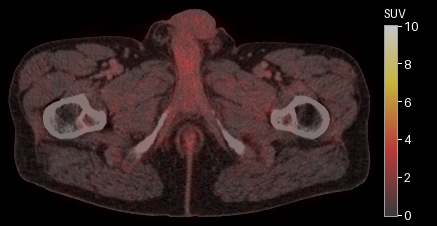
PET/CT with FDG, axial slice; fused image.
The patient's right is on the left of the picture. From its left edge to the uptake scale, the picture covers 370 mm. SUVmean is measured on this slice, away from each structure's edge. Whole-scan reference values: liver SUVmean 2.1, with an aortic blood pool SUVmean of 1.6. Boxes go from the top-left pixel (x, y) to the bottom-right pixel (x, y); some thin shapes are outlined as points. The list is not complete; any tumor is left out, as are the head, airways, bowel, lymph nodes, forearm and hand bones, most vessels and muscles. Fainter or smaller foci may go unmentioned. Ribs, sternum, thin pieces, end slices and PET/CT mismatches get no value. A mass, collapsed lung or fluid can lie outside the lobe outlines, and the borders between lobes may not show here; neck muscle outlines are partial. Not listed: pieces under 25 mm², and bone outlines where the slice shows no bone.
Pelvis.
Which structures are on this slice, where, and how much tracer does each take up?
Left gluteus maximus (218, 149) to (343, 200): mean SUV 0.5. The right gluteus maximus is at (41, 147) to (160, 197), mean SUV 0.5. Left ischiopubic ramus and ischium: (222, 131) to (244, 154). The right ischiopubic ramus and ischium are at (134, 114) to (164, 154). The left femur is at (271, 96) to (329, 138), mean SUV 0.5. Right femur, (43, 94) to (105, 138), mean SUV 0.5.